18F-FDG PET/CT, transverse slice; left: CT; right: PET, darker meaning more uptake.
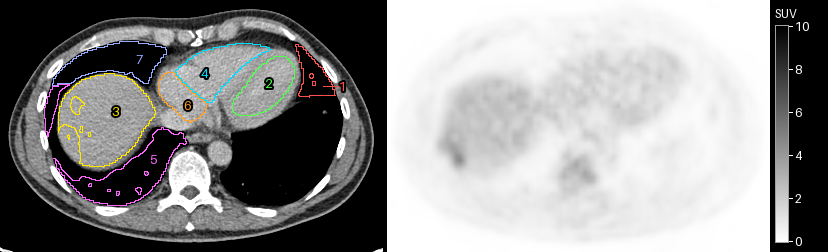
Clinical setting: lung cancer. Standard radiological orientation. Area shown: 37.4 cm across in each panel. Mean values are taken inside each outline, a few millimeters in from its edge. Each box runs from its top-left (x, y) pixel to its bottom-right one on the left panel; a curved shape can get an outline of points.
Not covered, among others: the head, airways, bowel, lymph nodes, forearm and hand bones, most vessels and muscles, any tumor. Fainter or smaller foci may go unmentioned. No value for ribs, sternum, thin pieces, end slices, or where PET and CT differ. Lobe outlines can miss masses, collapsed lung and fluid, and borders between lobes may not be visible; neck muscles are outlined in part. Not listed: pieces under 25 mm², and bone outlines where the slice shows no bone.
Level of the lung bases and upper abdomen.
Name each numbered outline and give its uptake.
1: left upper lobe, SUVmean about 0.4
2: left ventricle, SUVmean about 1.5
3: liver, SUVmean about 2.2
4: right ventricle, SUVmean about 1.4
5: right lower lobe, SUVmean about 0.5
6: right atrium, SUVmean about 1.6
7: right middle lobe, SUVmean about 0.3
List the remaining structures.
Left lower lobe: (221, 96) to (341, 205); SUVmean about 0.4
Myocardium: outline (272, 49) (288, 50) (297, 56) (302, 69) (300, 85) (289, 105) (277, 117) (255, 128) (233, 128) (222, 122) (213, 102) (216, 95) (242, 67); SUVmean about 1.5
Aorta: (209, 141) to (232, 165); SUVmean about 1.1
Inferior vena cava: (159, 109) to (192, 129); SUVmean about 1.8
Left deep back muscles: (195, 207) to (251, 228); SUVmean about 0.9
Right deep back muscles: (132, 206) to (185, 229); SUVmean about 0.8
Vertebrae (parts of two levels): (158, 152) to (221, 211) and (187, 223) to (192, 229); SUVmean about 2.4
Right ribs: (82, 36) to (98, 49) and (47, 61) to (61, 77) and (38, 93) to (46, 111) and (41, 132) to (48, 149) and (52, 167) to (71, 192) and (96, 207) to (128, 215)
Left ribs: (323, 63) to (337, 82) and (341, 98) to (348, 118) and (336, 138) to (343, 157) and (306, 176) to (328, 199) and (247, 207) to (275, 216)
There is also increased uptake at (68, 154) to (74, 162) (peak SUV 4.6 in this picture).